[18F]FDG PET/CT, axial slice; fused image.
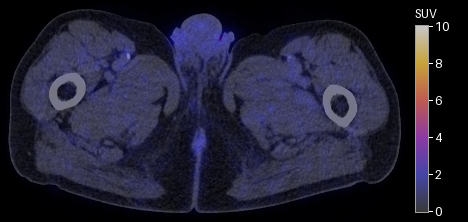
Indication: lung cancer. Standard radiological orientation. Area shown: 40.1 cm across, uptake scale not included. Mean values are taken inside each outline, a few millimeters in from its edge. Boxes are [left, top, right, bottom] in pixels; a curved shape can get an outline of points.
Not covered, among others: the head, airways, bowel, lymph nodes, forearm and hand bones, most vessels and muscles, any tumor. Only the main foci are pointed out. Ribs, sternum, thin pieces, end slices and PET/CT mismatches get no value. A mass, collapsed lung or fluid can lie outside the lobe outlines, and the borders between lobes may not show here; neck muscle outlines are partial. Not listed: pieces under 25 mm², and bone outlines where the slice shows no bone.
Upper thighs.
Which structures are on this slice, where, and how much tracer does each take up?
Structures:
- Left gluteus maximus: [234, 139, 364, 196]; mean SUV 0.6
- Right gluteus maximus: [40, 131, 156, 193]; mean SUV 0.5
- Left femur: [323, 84, 356, 127]; mean SUV 0.4
- Right femur: [49, 73, 85, 109]; mean SUV 0.4